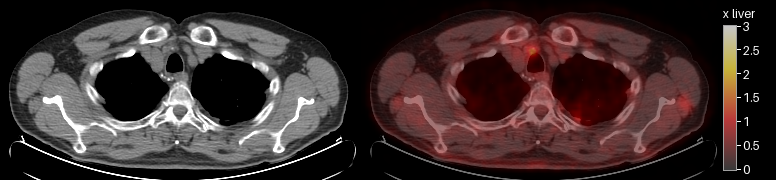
PET/CT with FDG, transverse slice; left: CT; right: fused PET/CT.
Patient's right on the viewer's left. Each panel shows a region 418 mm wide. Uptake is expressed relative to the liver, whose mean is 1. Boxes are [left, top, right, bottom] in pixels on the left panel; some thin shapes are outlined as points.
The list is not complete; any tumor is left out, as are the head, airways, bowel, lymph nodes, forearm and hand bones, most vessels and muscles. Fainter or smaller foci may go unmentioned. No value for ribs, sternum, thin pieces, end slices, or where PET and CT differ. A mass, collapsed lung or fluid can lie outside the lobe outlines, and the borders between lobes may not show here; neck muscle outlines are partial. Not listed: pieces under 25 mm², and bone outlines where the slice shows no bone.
Thoracic level.
Left upper lobe, [191, 56, 267, 125], mean uptake 0.3 times the liver's. Right upper lobe [96, 54, 166, 120]: mean uptake 0.3 times the liver's. The left deep back muscles are at [181, 125, 205, 144], mean uptake 0.4 times the liver's. Right deep back muscles [147, 124, 172, 144]: mean uptake 0.4 times the liver's. Left clavicle, [193, 28, 219, 46], mean uptake 0.6 times the liver's. Right clavicle, [137, 28, 164, 44], mean uptake 0.6 times the liver's. The left scapula is at outline 300,97 312,99 313,102 302,105 297,118 282,132 282,151 274,150 276,139 272,135 262,136 256,133 241,141 256,129 280,129 294,116. Right scapula: outline 55,95 61,97 64,109 72,119 82,124 94,120 103,121 114,132 97,124 90,125 80,133 84,149 77,151 74,148 77,135 63,117 60,108 55,103 46,103 43,100 44,97. The vertebrae (parts of two levels) are at [167, 83, 193, 107] and [151, 108, 174, 126] and outline 189,108 194,116 203,124 206,129 205,131 201,131 190,122 182,119, mean uptake 0.6 times the liver's. The right ribs are at [118, 48, 133, 57] and [90, 65, 101, 75] and [87, 86, 98, 103] and outline 164,101 167,106 143,126 124,129 110,120 128,122 146,118 159,109. The left ribs are at [222, 52, 241, 60] and [253, 63, 267, 72] and [269, 80, 277, 94] and [254, 105, 271, 125] and [194, 108, 222, 129].